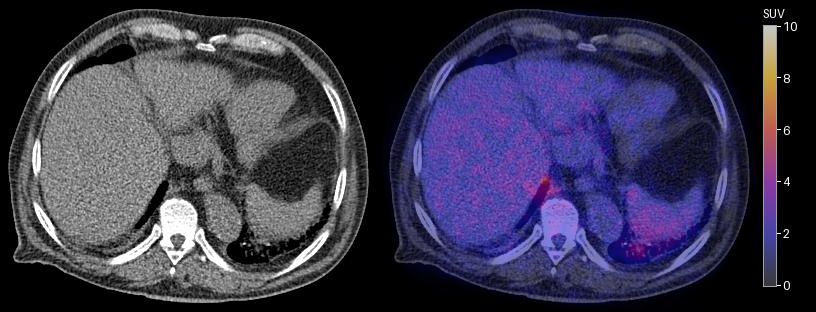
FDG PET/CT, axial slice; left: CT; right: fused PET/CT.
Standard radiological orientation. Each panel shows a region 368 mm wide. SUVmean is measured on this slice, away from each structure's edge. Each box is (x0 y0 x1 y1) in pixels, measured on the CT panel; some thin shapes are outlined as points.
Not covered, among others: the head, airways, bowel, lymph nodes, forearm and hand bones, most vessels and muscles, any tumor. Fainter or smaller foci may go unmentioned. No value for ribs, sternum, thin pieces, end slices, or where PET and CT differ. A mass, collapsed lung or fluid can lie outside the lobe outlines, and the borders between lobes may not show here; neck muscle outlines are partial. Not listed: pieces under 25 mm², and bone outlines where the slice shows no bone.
Level of the lung bases and upper abdomen.
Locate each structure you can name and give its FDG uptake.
Liver (41 57 226 240): mean SUV 2.4 outside the focus. Middle lobe of the right lung: (79 45 134 67). Spleen, (247 184 320 235), mean SUV 2.7. The heart muscle is at (233 108 291 166), mean SUV 1.3. Right atrium: (192 127 211 150). The right ventricle is at (210 82 292 132), mean SUV 1.7. Aorta, (207 197 240 241), mean SUV 1.9. IVC, (172 136 202 166), mean SUV 2.0. The left paraspinal muscles are at (178 256 232 287), mean SUV 0.8. The right paraspinal muscles are at (121 251 168 278), mean SUV 1.0. The vertebrae (parts of two levels) are at (161 199 197 246) and (164 248 188 263). Right ribs at (49 61 72 98) and (33 142 40 175) and (35 204 62 246) and outline 156,225 160,235 144,251 128,260 117,263 112,261 147,239. Left ribs: outline 324,85 331,88 339,99 343,111 343,120 345,121 343,132 and (333 171 345 209) and outline 198,230 202,231 207,244 225,262 226,266 221,266 207,256 195,239 and outline 326,233 325,240 306,260 292,269 272,277 288,267 304,250.
There is a focus of increased uptake at the edge of the liver (SUV up to 4.2 here), at (148 188 156 193).
There is also increased uptake at (159 175 174 194) (SUV up to 5.7 here).